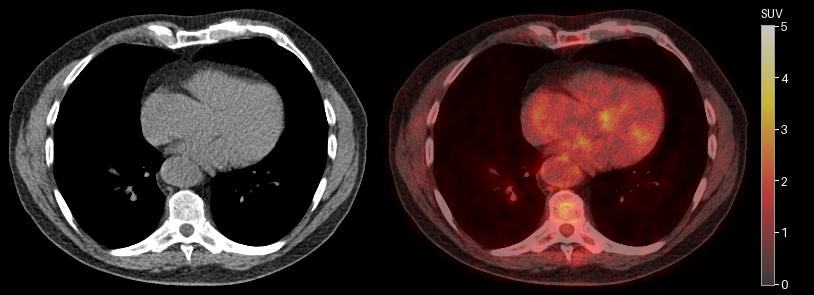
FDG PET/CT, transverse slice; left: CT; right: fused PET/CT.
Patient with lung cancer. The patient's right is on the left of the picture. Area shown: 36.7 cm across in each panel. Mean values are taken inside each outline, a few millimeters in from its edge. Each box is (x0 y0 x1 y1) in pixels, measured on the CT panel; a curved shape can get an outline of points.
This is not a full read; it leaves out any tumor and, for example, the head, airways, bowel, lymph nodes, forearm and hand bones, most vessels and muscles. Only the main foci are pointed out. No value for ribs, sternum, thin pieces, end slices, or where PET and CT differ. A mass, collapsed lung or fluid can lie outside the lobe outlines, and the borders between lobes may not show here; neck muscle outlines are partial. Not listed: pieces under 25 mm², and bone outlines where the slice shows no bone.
Thoracic level.
Left lower lobe (211 130 327 245): SUVmean about 0.4. Right lower lobe, (54 129 164 246), SUVmean about 0.5. Right middle lobe (55 46 176 146): SUVmean about 0.3. The left upper lobe is at outline 257,38 274,42 302,62 321,98 327,131 308,129 280,138 285,131 288,109 283,93 273,81 257,69 236,61 197,58 198,52 205,47, SUVmean about 0.2. The right upper lobe is at (124 46 154 52). The myocardium is at outline 251,81 273,82 282,93 284,128 267,154 256,160 243,161 237,152 256,146 269,131 271,99 265,92 252,92 227,123 217,117 217,110, SUVmean about 1.7. Left atrium (175 135 236 166): SUVmean about 1.7. The right atrium is at (138 90 170 145), SUVmean about 1.5. Left ventricle, (215 92 271 151), SUVmean about 1.6. The right ventricle is at (188 69 248 109), SUVmean about 1.2. The aorta is at (168 95 205 134) and (160 156 202 186), SUVmean about 1.6. Left deep back muscles (192 247 240 268): SUVmean about 1.1. Right deep back muscles, (137 247 184 266), SUVmean about 1.0. Sternum at (176 29 211 46). The vertebrae (parts of two levels) are at (152 192 219 252) and (181 246 191 258), SUVmean about 2.0. The right ribs are at (65 57 91 85) and (48 102 58 124) and (46 138 53 166) and (56 190 76 228) and outline 167,221 169,228 156,236 152,246 147,250 124,254 112,252 144,241 155,234. Left ribs at (277 34 311 72) and (325 101 334 125) and (328 136 335 158) and (313 178 325 208) and outline 206,223 233,244 253,247 280,242 282,244 275,250 259,254 226,250 206,231.